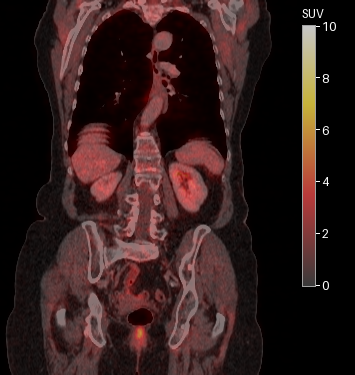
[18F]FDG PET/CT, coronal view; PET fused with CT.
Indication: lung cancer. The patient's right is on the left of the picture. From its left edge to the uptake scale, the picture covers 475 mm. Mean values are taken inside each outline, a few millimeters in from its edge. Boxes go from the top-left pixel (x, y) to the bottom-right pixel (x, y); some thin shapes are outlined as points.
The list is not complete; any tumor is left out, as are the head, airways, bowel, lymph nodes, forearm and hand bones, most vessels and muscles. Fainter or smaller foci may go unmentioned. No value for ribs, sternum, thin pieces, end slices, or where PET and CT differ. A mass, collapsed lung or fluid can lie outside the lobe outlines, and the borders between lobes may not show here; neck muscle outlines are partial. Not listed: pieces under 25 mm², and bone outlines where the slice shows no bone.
The plane lies in the middle of the trunk.
Left kidney, (169, 163) to (206, 211), SUVmean 2.5. Right kidney, (90, 172) to (121, 200), SUVmean 2.4. The liver is at (71, 133) to (120, 183) and (87, 126) to (95, 130), SUVmean 2.3. Left lower lobe, (157, 84) to (226, 156), SUVmean 0.4. The right lower lobe is at (67, 60) to (151, 158), SUVmean 0.4. Left upper lobe (157, 11) to (217, 91): SUVmean 0.4. Right upper lobe, (81, 11) to (151, 81), SUVmean 0.4. The spleen is at (175, 141) to (223, 173), SUVmean 2.0. Aorta, (141, 96) to (162, 126) and (154, 32) to (172, 50), SUVmean 1.5. Pulmonary artery: (161, 62) to (178, 74). The left gluteus maximus is at (204, 358) to (215, 374) and (228, 306) to (233, 316). Right gluteus maximus, (42, 268) to (57, 314) and (53, 352) to (65, 374), SUVmean 0.7. The left gluteus medius is at (198, 234) to (233, 310), SUVmean 0.9. Right gluteus medius, (57, 225) to (85, 290), SUVmean 0.9. The left gluteus minimus is at (196, 279) to (203, 299). Left psoas, (162, 174) to (175, 215), SUVmean 1.3. Left iliacus: (179, 236) to (189, 250). The right psoas is at (118, 167) to (130, 194), SUVmean 1.0. Left ilium, acetabulum and ischium, outline (198, 225) (206, 225) (209, 230) (201, 238) (193, 262) (193, 286) (197, 305) (187, 322) (189, 327) (186, 335) (175, 348) (170, 348) (168, 341) (173, 331) (176, 309) (184, 290) (178, 268) (182, 257) (192, 246) (193, 232), SUVmean 0.8. Right ilium, (82, 219) to (103, 282), SUVmean 0.9. Right hip bone (84, 292) to (105, 346): SUVmean 0.8. The sacrum is at (103, 238) to (158, 265), SUVmean 1.4. The left femur is at (212, 313) to (223, 336). Right femur: (57, 309) to (64, 325). Left humerus: (227, 0) to (242, 12). Left scapula (207, 0) to (235, 33): SUVmean 0.8. The right scapula is at outline (84, 0) (98, 0) (100, 6) (95, 10) (91, 10) (81, 24) (78, 33) (73, 39) (67, 63) (60, 78) (60, 67) (66, 39) (71, 28) (76, 25) (79, 6), SUVmean 1.2. Vertebrae (parts of 10 levels) (138, 0) to (144, 1) and (161, 0) to (170, 1) and (137, 2) to (161, 18) and (146, 17) to (158, 25) and (141, 131) to (148, 134) and (134, 137) to (158, 153) and (134, 156) to (161, 171) and (135, 174) to (160, 188) and (126, 193) to (137, 205) and (154, 195) to (159, 203) and (124, 204) to (137, 220) and (117, 210) to (121, 215) and (150, 210) to (161, 222) and (113, 221) to (134, 235) and (150, 223) to (166, 239): SUVmean 1.7. Right ribs: (123, 2) to (137, 6) and (102, 13) to (109, 20) and (91, 26) to (97, 31) and (85, 36) to (90, 42) and (82, 47) to (85, 55) and (77, 66) to (81, 74) and (74, 82) to (78, 91) and (72, 99) to (76, 110) and (67, 122) to (70, 128) and (65, 142) to (66, 149) and (67, 167) to (70, 173). Left ribs at (175, 6) to (187, 12) and (200, 21) to (205, 25) and (209, 34) to (214, 40) and (212, 45) to (217, 53) and (215, 60) to (219, 68) and (216, 77) to (220, 83) and (218, 92) to (222, 100) and (220, 109) to (223, 119) and (224, 129) to (228, 136) and (227, 150) to (229, 160) and (221, 174) to (224, 181).
On PET there is increased uptake at (174, 172) to (180, 175) and (184, 174) to (186, 177), in or next to the left kidney (brightest of these: peak SUV 4.6 in this picture).
Further areas of uptake in the abdomen or pelvis: (137, 328) to (142, 338); peak SUV 5.6 in this picture.